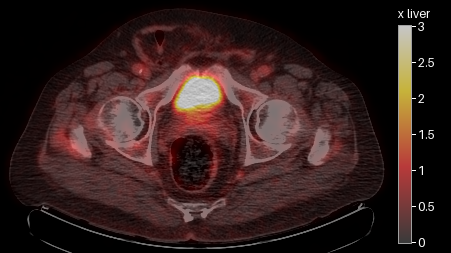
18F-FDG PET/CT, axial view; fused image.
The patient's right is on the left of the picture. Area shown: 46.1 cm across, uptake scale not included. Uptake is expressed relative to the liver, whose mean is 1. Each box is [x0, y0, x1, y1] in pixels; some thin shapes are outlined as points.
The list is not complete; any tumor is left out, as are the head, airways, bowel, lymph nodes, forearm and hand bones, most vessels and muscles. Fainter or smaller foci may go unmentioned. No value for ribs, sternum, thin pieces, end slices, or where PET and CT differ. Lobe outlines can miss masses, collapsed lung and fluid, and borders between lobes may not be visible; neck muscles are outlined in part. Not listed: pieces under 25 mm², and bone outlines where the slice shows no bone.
The slice passes through the pelvis.
The urinary bladder is at [172, 77, 224, 118], peak above 3 times the liver's mean, the top of the scale. Left femoral artery: [258, 66, 270, 76]. Right femoral artery: [133, 65, 142, 74]. Left femoral vein: [249, 71, 258, 81]. Right femoral vein: [142, 69, 150, 79]. Left gluteus maximus outline 338,157 346,157 349,165 332,187 276,207 247,221 221,222 215,219 218,212 250,188 320,167: mean uptake 0.2 times the liver's. Right gluteus maximus [48, 157, 172, 224]: mean uptake 0.2 times the liver's. Right gluteus medius [50, 114, 76, 154]: mean uptake 0.6 times the liver's. Left iliopsoas, [273, 75, 299, 95], mean uptake 0.2 times the liver's. The right iliopsoas is at [100, 72, 128, 87], mean uptake 0.2 times the liver's. Left ilium, acetabulum and superior pubic ramus, outline 215,65 226,69 235,82 267,97 268,102 251,113 250,121 253,125 258,122 258,129 263,135 289,144 288,148 271,159 245,165 247,144 241,110 229,99 216,79 203,76 206,70, mean uptake 0.4 times the liver's. The right ilium, acetabulum and superior pubic ramus are at outline 185,65 196,72 182,81 170,100 155,114 149,151 151,163 131,159 111,146 109,141 115,137 129,137 148,117 146,111 138,108 134,98 141,92 162,84 175,70, mean uptake 0.5 times the liver's. Sacrum: outline 168,199 179,204 207,205 224,199 224,205 213,208 205,216 202,216 200,211 190,211 192,218 185,221 184,213 168,203. The left femur is at [255, 99, 302, 143] and [308, 127, 329, 164], mean uptake 0.2 times the liver's. The right femur is at [96, 96, 143, 141] and [71, 125, 89, 156], mean uptake 0.2 times the liver's.